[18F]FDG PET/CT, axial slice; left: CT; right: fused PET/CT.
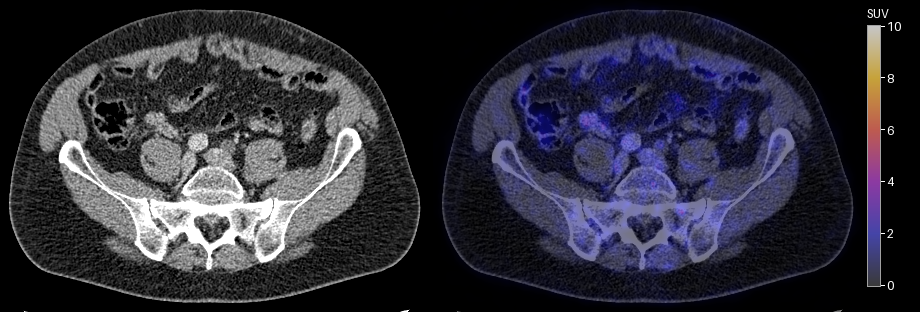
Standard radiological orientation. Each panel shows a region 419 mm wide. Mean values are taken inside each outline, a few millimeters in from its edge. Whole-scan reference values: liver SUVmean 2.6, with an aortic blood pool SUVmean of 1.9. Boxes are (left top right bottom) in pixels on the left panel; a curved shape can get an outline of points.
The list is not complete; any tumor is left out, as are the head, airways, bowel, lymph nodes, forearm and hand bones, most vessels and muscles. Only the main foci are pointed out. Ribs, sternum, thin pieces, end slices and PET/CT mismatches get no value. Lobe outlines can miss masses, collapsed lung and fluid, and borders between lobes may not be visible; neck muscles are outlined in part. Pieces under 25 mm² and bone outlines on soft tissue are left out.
The slice passes through the pelvis.
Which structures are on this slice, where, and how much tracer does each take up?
Left iliac artery: (221 141 236 154). Right iliac artery, (188 133 207 150), SUVmean 1.9, below the liver. The left iliac vein is at (204 148 236 172), SUVmean 1.8, below the liver. The right iliac vein is at (180 151 194 174), SUVmean 1.6, below the liver. Left deep back muscles, (217 245 250 269), SUVmean 1.2. The right deep back muscles are at (169 242 203 269), SUVmean 0.7. The left gluteus maximus is at (286 241 313 257). Right gluteus maximus, (103 238 136 258), SUVmean 0.4. Left gluteus medius, outline 357,153 362,153 364,158 364,177 350,206 313,234 292,237 289,230 298,211 340,178, SUVmean 0.8. Right gluteus medius, (63 170 134 237), SUVmean 0.6. Left psoas, (244 139 285 181), SUVmean 0.8. The left iliacus is at outline 329,139 334,139 334,149 327,174 297,194 278,195 272,187 275,182 294,170 313,167, SUVmean 0.6. Right psoas, (143 139 179 180), SUVmean 0.6. Right iliacus outline 94,162 109,173 122,173 147,184 151,192 131,194 107,183 95,169: SUVmean 0.5. Left ilium outline 345,127 353,128 357,133 360,143 356,152 336,177 293,211 283,233 282,249 270,260 258,260 255,236 261,224 271,217 275,199 294,201 304,198 325,178 334,157 338,133: SUVmean 1.1. Right ilium outline 69,139 79,142 86,161 109,187 131,198 147,199 151,220 167,236 165,254 160,260 148,257 135,244 137,228 131,211 122,201 60,161 61,147: SUVmean 1.1. The sacrum is at (151 199 271 260), SUVmean 1.1. Vertebra (183 167 243 198): SUVmean 1.4.